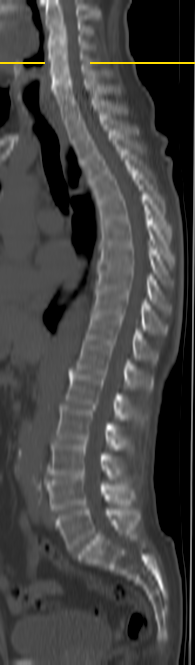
Sagittal CT along the spine; the yellow line, broken over the vertebra, marks the level of the next picture.
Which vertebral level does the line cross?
The line runs through the body of C5.
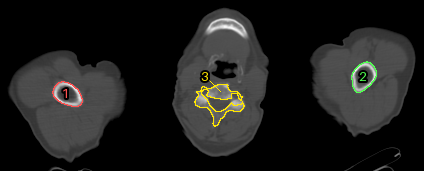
Axial CT, bone window.
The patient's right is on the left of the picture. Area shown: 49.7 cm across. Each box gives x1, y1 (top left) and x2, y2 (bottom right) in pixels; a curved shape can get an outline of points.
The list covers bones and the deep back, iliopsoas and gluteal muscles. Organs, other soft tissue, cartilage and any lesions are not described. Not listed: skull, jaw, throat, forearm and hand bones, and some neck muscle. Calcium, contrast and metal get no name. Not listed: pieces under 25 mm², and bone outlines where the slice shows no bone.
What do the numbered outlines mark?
1: right humerus
2: left humerus
3: C5 vertebra
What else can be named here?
Part of C6: x1=232 y1=99 x2=241 y2=104